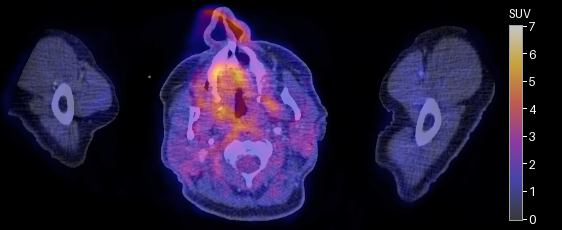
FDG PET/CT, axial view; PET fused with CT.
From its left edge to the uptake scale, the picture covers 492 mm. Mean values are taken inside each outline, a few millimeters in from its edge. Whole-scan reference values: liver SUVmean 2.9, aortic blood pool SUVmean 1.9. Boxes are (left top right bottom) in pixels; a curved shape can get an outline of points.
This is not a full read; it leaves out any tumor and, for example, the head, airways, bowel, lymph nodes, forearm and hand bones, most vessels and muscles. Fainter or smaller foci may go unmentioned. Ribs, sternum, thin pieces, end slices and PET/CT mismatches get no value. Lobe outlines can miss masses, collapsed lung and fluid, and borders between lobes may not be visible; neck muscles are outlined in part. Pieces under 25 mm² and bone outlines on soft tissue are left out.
Level of the upper cervical spine.
Anatomy and uptake:
- Left humerus: (415 97 440 146); SUVmean 1.0
- Right humerus: (52 82 73 124); SUVmean 0.8
- Cervical vertebrae (parts of two levels): (228 140 271 167) and (224 147 230 155) and (243 173 256 186); SUVmean 1.7
Increased uptake at the level of the upper neck, right of the midline, in front of the spine covers (211 64 249 138) (peak SUV 5.6 in this picture). Focal uptake at the level of the upper neck, over 4 cm in front of the spine, at (206 10 245 40): peak SUV 4.7 in this picture.